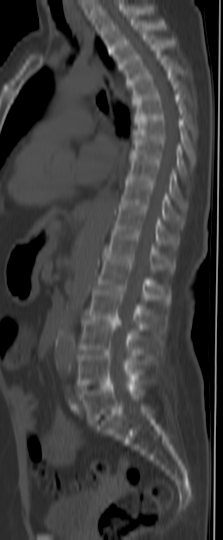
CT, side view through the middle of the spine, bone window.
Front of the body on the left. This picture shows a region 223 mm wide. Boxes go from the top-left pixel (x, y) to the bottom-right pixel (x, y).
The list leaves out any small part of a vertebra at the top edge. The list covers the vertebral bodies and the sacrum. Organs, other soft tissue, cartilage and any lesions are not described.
Vertebral levels from the top down:
C7: (82, 0) to (98, 15) (cut by the top edge)
T1: (94, 14) to (110, 30)
T2: (104, 30) to (122, 46)
T3: (113, 45) to (135, 64)
T4: (123, 60) to (145, 81)
T5: (133, 78) to (155, 99)
T6: (136, 100) to (162, 119)
T7: (137, 120) to (164, 139)
T8: (135, 140) to (161, 159)
T9: (129, 160) to (157, 181)
T10: (122, 184) to (152, 204)
T11: (116, 210) to (145, 231)
T12: (106, 235) to (136, 260)
L1: (100, 260) to (129, 289)
L2: (90, 290) to (121, 319)
L3: (81, 320) to (113, 349)
L4: (79, 355) to (109, 384)
L5: (83, 388) to (115, 420)
Sacrum and coccyx: (97, 405) to (190, 509)